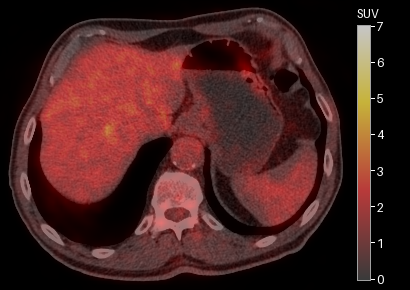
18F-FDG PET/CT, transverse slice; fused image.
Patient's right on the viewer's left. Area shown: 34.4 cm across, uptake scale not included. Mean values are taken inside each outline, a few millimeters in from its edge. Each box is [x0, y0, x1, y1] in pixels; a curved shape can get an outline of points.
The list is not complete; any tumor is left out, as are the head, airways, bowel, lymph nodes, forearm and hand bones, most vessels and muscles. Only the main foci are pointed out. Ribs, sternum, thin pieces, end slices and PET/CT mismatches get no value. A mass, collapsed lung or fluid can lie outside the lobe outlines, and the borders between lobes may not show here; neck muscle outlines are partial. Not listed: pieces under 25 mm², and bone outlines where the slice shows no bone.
Level of the lung bases and upper abdomen.
Anatomy and uptake:
Liver: [40, 42, 190, 203]; SUVmean 2.3
Left lower lobe: outline 302,73 310,85 314,100 325,121 322,174 316,194 304,211 281,231 257,232 256,234 234,231 223,223 209,203 206,195 206,158 208,181 214,200 222,211 234,221 251,229 271,229 281,226 300,211 314,189 318,174 317,141 323,132 323,122 312,104 311,90 303,83
Right lower lobe: outline 37,125 40,130 37,145 40,174 61,199 78,207 93,207 113,198 145,145 158,139 171,142 148,181 144,206 136,225 124,238 107,245 91,245 72,240 44,218 32,194 28,174 29,150; SUVmean 0.3, well below the liver
Spleen: [231, 145, 316, 225]; SUVmean 1.6, below the liver
Stomach: [181, 38, 284, 177]; SUVmean 0.7, well below the liver
Aorta: [169, 136, 204, 169]; SUVmean 1.8, below the liver
Inferior vena cava: [143, 129, 157, 138]
Left deep back muscles: [185, 230, 248, 260]; SUVmean 0.8
Right deep back muscles: [117, 233, 174, 265]; SUVmean 0.8
Vertebra: [152, 172, 202, 240]; SUVmean 1.6
Right ribs: [24, 116, 34, 141] and [20, 172, 30, 198] and [135, 214, 152, 234] and [41, 224, 62, 243] and [92, 249, 113, 257]
Left ribs: [315, 93, 331, 120] and [325, 149, 331, 174] and [302, 199, 317, 225] and [201, 211, 222, 229] and [257, 236, 276, 246]